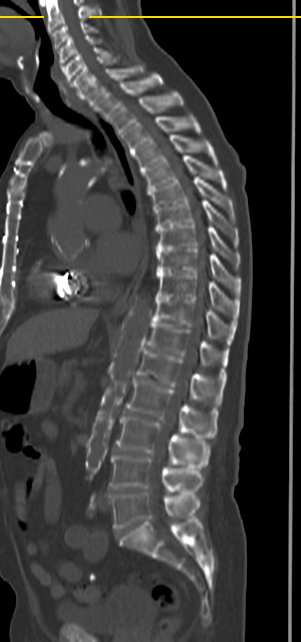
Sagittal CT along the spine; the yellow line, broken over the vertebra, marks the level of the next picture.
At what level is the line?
The slice is at C2.
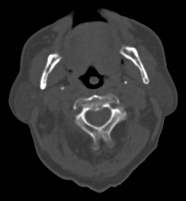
Transverse CT slice, bone window.
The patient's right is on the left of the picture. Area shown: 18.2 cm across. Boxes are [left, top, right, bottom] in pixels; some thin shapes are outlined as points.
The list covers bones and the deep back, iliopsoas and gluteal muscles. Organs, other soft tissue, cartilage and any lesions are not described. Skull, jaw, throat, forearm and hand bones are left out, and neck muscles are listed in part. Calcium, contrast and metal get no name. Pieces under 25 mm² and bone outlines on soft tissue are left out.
[{"structure": "C2 vertebra", "location": "[74, 94, 125, 150]"}]